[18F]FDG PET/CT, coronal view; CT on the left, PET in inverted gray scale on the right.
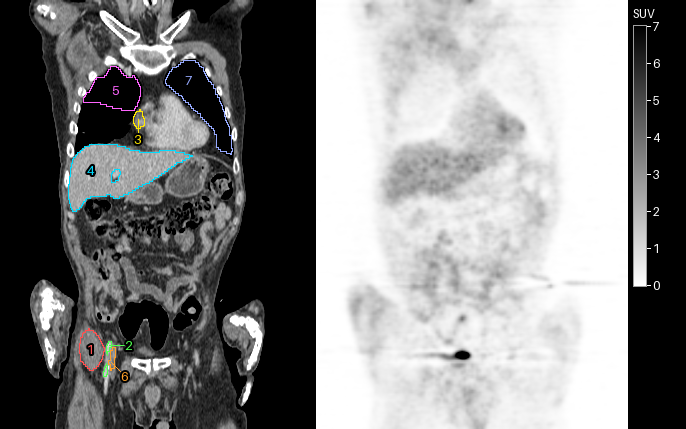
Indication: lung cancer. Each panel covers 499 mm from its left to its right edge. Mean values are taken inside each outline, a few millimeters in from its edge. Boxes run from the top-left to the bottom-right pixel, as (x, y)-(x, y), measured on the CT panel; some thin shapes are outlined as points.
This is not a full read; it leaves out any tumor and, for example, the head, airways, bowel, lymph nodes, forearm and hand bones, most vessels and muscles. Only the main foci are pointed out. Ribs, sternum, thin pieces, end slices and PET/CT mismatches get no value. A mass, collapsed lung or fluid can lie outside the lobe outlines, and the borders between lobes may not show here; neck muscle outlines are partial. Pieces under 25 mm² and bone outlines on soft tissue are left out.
The plane lies in the front part of the trunk.
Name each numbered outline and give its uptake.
1: right iliopsoas muscle, mean SUV 0.5
2: right iliac or femoral artery
3: right atrium
4: liver, mean SUV 2.4
5: upper lobe of the right lung, mean SUV 0.5, well below the liver
6: right femoral vein
7: upper lobe of the left lung, mean SUV 0.3, well below the liver
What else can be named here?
Bladder: (145, 354)-(150, 355)
Middle lobe of the right lung: (75, 103)-(133, 149); mean SUV 0.3, well below the liver
Stomach with its contents: (124, 155)-(209, 203); mean SUV 0.9, well below the liver
Heart muscle: (183, 118)-(211, 147)
Left ventricle: (191, 126)-(206, 143); mean SUV 1.9, below the liver
Right ventricle: (145, 96)-(192, 151); mean SUV 1.7, below the liver
Left femoral artery: (194, 348)-(199, 366)
Portal or splenic vein: (112, 170)-(119, 177)
Left pubis: (153, 358)-(170, 372); mean SUV 0.9
Right pubis: (131, 358)-(149, 374); mean SUV 2.2
Left clavicle: outline (185, 13) (189, 14) (184, 25) (176, 32) (170, 44) (165, 44) (160, 38) (161, 34); mean SUV 1.2
Right clavicle: outline (101, 11) (111, 15) (122, 26) (136, 32) (138, 34) (136, 42) (134, 44) (125, 44) (123, 39) (116, 35) (102, 20); mean SUV 1.8
Right humerus: (38, 6)-(54, 18)
Sternum: (129, 43)-(169, 74)
Right ribs: (121, 47)-(129, 59) and (104, 56)-(114, 65) and (88, 71)-(95, 80) and (77, 88)-(84, 95) and (74, 103)-(79, 111) and (69, 122)-(76, 134) and (66, 144)-(72, 154) and (65, 170)-(67, 184)
Left ribs: (185, 52)-(195, 57) and (205, 69)-(210, 76) and (216, 86)-(221, 95) and (225, 107)-(229, 117) and (232, 127)-(235, 140) and (233, 157)-(238, 171)
On PET there is increased uptake at (135, 350)-(153, 359), in or next to the bladder (peak above the display maximum of SUV 7).